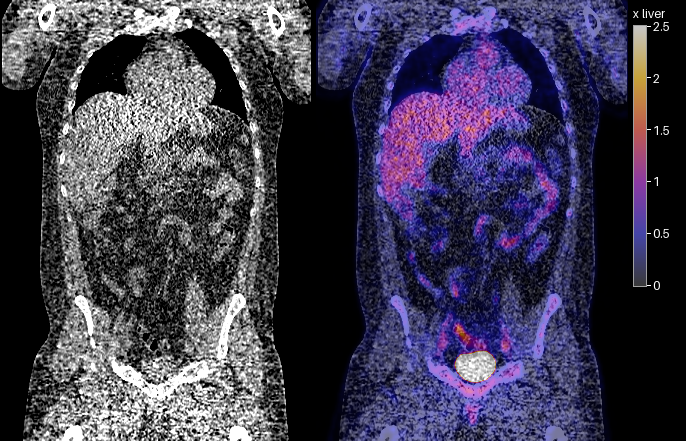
FDG PET/CT, coronal reformat; CT on the left, PET fused with CT on the right.
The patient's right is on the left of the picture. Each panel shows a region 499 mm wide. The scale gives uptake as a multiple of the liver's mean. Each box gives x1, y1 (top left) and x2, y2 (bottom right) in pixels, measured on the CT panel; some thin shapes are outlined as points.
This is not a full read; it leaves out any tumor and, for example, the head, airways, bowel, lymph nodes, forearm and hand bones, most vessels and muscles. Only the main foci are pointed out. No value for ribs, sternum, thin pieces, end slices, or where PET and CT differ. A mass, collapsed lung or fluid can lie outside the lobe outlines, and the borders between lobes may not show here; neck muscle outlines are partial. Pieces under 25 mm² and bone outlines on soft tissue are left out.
The plane lies in the middle of the trunk.
Urinary bladder x1=141 y1=356 x2=175 y2=378: peak above 2.5 times the liver's mean, the top of the scale. Gallbladder at x1=119 y1=151 x2=128 y2=157. Liver, x1=63 y1=94 x2=193 y2=211, mean uptake on this slice 1.0 times the whole liver's mean. Left lower lobe at x1=217 y1=104 x2=247 y2=124. Right lower lobe: x1=72 y1=100 x2=86 y2=113. Right middle lobe, x1=76 y1=64 x2=127 y2=102, mean uptake 0.3 times the liver's. Left upper lobe, outline 186,31 197,31 205,35 223,53 234,73 242,103 225,103 217,106 211,104 216,94 216,82 213,76 202,65 196,54 183,41 175,37 175,35 183,34, mean uptake 0.2 times the liver's. Right upper lobe x1=86 y1=35 x2=144 y2=68: mean uptake 0.2 times the liver's. The pancreas is at x1=141 y1=147 x2=185 y2=194, mean uptake 0.4 times the liver's. Spleen: x1=240 y1=135 x2=249 y2=147. Stomach, x1=187 y1=116 x2=214 y2=137, mean uptake 0.5 times the liver's. The myocardium is at outline 190,63 199,64 209,70 215,81 215,91 212,99 199,109 178,109 167,99 163,87 164,82 170,86 178,99 185,104 199,103 209,90 207,76 199,69 186,69 179,75 172,74 171,70 175,66, mean uptake 0.6 times the liver's. Right atrium x1=127 y1=59 x2=154 y2=102: mean uptake 0.8 times the liver's. Left ventricle, x1=165 y1=70 x2=208 y2=103, mean uptake 0.7 times the liver's. The right ventricle is at x1=148 y1=81 x2=174 y2=109, mean uptake 0.9 times the liver's. Aorta at x1=147 y1=59 x2=164 y2=77. Left iliac artery: x1=185 y1=322 x2=191 y2=337. Right iliac artery: x1=122 y1=321 x2=130 y2=337. The left external iliac vein is at x1=185 y1=338 x2=193 y2=355, mean uptake 1.1 times the liver's. Right iliac vein x1=121 y1=336 x2=130 y2=354: mean uptake 1.0 times the liver's. The portal and splenic vein is at x1=164 y1=164 x2=172 y2=169. Main pulmonary artery x1=161 y1=47 x2=181 y2=65: mean uptake 0.9 times the liver's. Left gluteus medius x1=235 y1=308 x2=260 y2=371: mean uptake 0.2 times the liver's. Right gluteus medius, x1=53 y1=316 x2=74 y2=364, mean uptake 0.2 times the liver's. Left gluteus minimus, x1=228 y1=321 x2=243 y2=374, mean uptake 0.2 times the liver's. Right gluteus minimus x1=75 y1=309 x2=84 y2=348: mean uptake 0.2 times the liver's. Left iliopsoas x1=188 y1=283 x2=229 y2=367 and x1=214 y1=377 x2=234 y2=406: mean uptake 0.3 times the liver's. Right iliopsoas x1=90 y1=303 x2=123 y2=365 and x1=80 y1=372 x2=98 y2=403: mean uptake 0.3 times the liver's. Left hip bone outline 200,360 206,362 206,377 200,377 199,380 183,381 164,398 159,398 157,385 174,378 190,363 199,362: mean uptake 0.8 times the liver's. Left ilium, outline 237,293 241,294 245,304 231,318 226,338 226,354 222,358 218,358 216,353 218,352 220,333 227,317 230,300 233,294, mean uptake 0.7 times the liver's. Right pubic bone, outline 112,360 117,365 128,365 144,381 154,385 156,393 153,398 149,398 131,381 122,380 112,370, mean uptake 0.9 times the liver's. Right ilium, outline 77,294 81,294 84,297 90,312 93,328 91,336 95,346 93,348 90,343 91,337 88,333 85,316 74,301, mean uptake 0.6 times the liver's. Left clavicle x1=166 y1=7 x2=179 y2=21: mean uptake 0.5 times the liver's. The right clavicle is at x1=134 y1=9 x2=142 y2=20. Left femur, x1=229 y1=425 x2=249 y2=440, mean uptake 0.2 times the liver's. The right femur is at x1=62 y1=425 x2=81 y2=440, mean uptake 0.3 times the liver's. The left humerus is at x1=268 y1=6 x2=284 y2=36, mean uptake 0.4 times the liver's. Right humerus, x1=38 y1=3 x2=54 y2=30, mean uptake 0.4 times the liver's. The sternum is at x1=136 y1=16 x2=173 y2=33. The right ribs are at x1=105 y1=37 x2=111 y2=41 and x1=87 y1=50 x2=93 y2=56 and x1=77 y1=66 x2=82 y2=72 and x1=71 y1=82 x2=76 y2=88 and x1=68 y1=100 x2=74 y2=109 and x1=63 y1=123 x2=67 y2=132 and x1=60 y1=154 x2=64 y2=163 and x1=61 y1=185 x2=65 y2=195. Left ribs at x1=185 y1=19 x2=190 y2=27 and x1=207 y1=32 x2=213 y2=36 and x1=223 y1=50 x2=229 y2=55 and x1=232 y1=66 x2=238 y2=71 and x1=239 y1=81 x2=245 y2=88 and x1=244 y1=101 x2=249 y2=109 and x1=249 y1=123 x2=254 y2=131 and x1=255 y1=149 x2=258 y2=157 and x1=256 y1=177 x2=259 y2=185 and x1=250 y1=208 x2=255 y2=214.